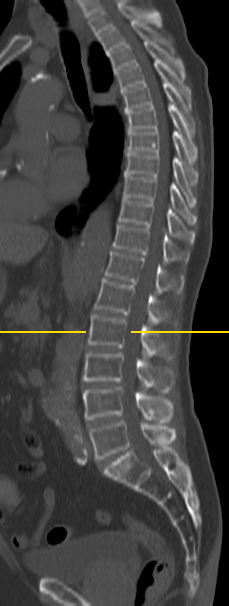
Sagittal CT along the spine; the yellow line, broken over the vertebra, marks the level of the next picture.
Level: L2.
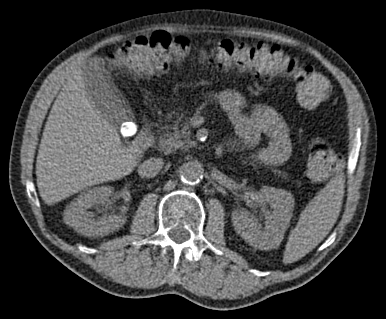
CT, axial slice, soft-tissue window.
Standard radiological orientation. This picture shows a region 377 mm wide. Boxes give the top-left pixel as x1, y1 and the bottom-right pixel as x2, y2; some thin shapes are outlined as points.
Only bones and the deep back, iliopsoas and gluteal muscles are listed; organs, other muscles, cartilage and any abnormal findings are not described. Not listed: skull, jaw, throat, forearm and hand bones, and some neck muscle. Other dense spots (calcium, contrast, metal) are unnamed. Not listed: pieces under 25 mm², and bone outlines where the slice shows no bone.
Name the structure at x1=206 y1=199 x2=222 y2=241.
Left psoas.
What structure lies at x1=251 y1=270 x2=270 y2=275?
Left 12th rib.
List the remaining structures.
Right 12th rib: x1=78 y1=245 x2=94 y2=252
Left 11th rib: x1=319 y1=233 x2=335 y2=249
Right 11th rib: x1=26 y1=182 x2=37 y2=204
Part of L1: x1=186 y1=250 x2=191 y2=258
L2 vertebra: outline 172,191 187,191 199,199 204,211 201,234 222,254 203,249 195,260 192,248 183,246 174,267 174,248 170,244 162,246 150,241 139,244 159,231 160,202
Left deep back muscles: x1=180 y1=255 x2=253 y2=295
Right deep back muscles: x1=98 y1=248 x2=170 y2=284
Right psoas: x1=131 y1=196 x2=154 y2=234